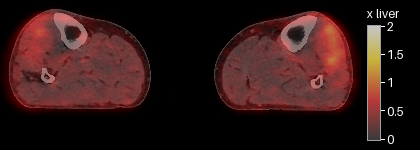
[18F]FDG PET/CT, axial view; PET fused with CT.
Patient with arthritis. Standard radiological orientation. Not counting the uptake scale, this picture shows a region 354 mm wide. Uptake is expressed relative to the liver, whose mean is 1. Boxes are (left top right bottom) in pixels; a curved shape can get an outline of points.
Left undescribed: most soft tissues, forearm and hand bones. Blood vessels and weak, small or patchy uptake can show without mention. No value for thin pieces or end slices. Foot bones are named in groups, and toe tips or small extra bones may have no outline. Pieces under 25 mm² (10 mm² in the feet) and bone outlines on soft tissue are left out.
The slice passes through the lower legs.
Left fibula at (312 75 323 88). The right fibula is at (41 67 54 82). The left tibia is at (281 15 315 51), mean uptake 0.1 times the liver's. Right tibia (54 12 86 50): mean uptake 0.2 times the liver's.